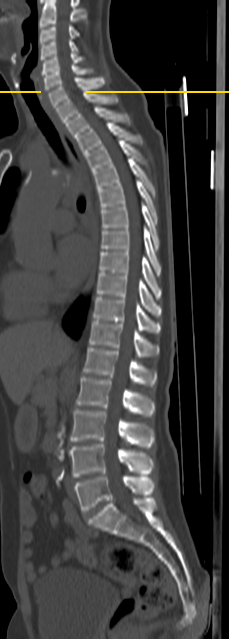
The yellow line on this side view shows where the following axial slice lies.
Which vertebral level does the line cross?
The line crosses the C7 vertebral body.
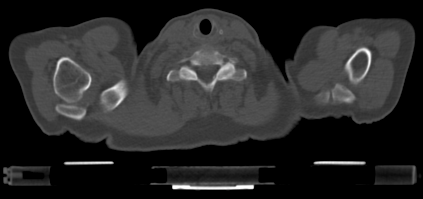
Axial CT, bone window.
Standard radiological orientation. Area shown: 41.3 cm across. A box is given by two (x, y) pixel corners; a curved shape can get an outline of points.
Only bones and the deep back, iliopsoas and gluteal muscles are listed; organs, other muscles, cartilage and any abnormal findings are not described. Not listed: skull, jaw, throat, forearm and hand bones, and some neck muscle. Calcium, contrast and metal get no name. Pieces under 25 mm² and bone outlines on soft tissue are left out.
Structures:
- C7 vertebra: outline (197, 51) (219, 52) (225, 55) (222, 58) (224, 63) (229, 58) (237, 58) (237, 62) (231, 74) (226, 79) (218, 79) (209, 90) (196, 79) (186, 79) (186, 75) (196, 75) (208, 85) (220, 70) (219, 64) (192, 65) (188, 59) (178, 62)
- Part of T1: (167, 68)-(196, 80) and (229, 69)-(246, 80)
- Left clavicle: (318, 92)-(329, 101)
- Right clavicle: (94, 80)-(127, 110)
- Left humerus: (343, 46)-(371, 86)
- Right humerus: (53, 56)-(91, 103)
- Left scapula: (332, 84)-(354, 103)
- Right scapula: (56, 98)-(90, 120)
- Left deep back muscles: (215, 86)-(239, 111)
- Right deep back muscles: (173, 85)-(200, 113)